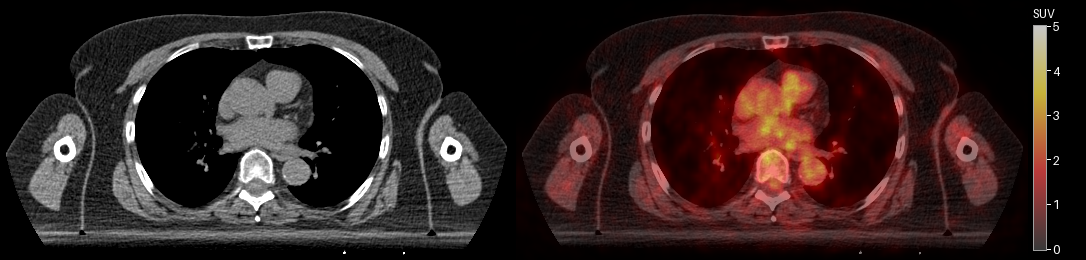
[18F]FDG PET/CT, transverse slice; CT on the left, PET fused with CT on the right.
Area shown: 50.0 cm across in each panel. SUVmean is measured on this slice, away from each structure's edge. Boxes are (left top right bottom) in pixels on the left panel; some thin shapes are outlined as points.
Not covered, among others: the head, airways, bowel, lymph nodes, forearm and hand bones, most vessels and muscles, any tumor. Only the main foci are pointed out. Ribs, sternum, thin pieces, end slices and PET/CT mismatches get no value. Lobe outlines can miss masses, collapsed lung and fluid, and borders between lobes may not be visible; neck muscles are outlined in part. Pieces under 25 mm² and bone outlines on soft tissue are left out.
Thoracic level.
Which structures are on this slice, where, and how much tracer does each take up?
[{"structure": "left lower lobe", "location": "(289 130 380 206)", "uptake": "SUVmean 0.6"}, {"structure": "right lower lobe", "location": "(137 134 237 206)", "uptake": "SUVmean 0.7"}, {"structure": "right middle lobe", "location": "(135 66 227 140)", "uptake": "SUVmean 0.6"}, {"structure": "left upper lobe", "location": "(258 46 380 140)", "uptake": "SUVmean 0.5"}, {"structure": "right upper lobe", "location": "(166 47 259 83)", "uptake": "SUVmean 0.4"}, {"structure": "left atrium", "location": "(231 117 294 146)", "uptake": "SUVmean 2.4"}, {"structure": "right atrium", "location": "(218 87 230 109)"}, {"structure": "aorta", "location": "(231 78 271 114) and (281 157 310 185)", "uptake": "SUVmean 2.3"}, {"structure": "main pulmonary artery", "location": "(266 70 299 102)"}, {"structure": "left deep back muscles", "location": "(261 201 296 220)", "uptake": "SUVmean 0.8"}, {"structure": "right deep back muscles", "location": "(218 200 251 219)", "uptake": "SUVmean 1.0"}, {"structure": "left humerus", "location": "(441 137 461 161)", "uptake": "SUVmean 0.6"}, {"structure": "right humerus", "location": "(54 137 75 162)", "uptake": "SUVmean 0.8"}, {"structure": "sternum", "location": "(246 36 272 48)"}, {"structure": "vertebra", "location": "(240 150 271 182) and (240 192 273 208)", "uptake": "SUVmean 2.4"}, {"structure": "right ribs", "location": "(167 46 193 60) and (134 86 145 103) and (126 123 134 142) and (137 164 153 194) and (233 185 239 193)"}, {"structure": "left ribs", "location": "(337 49 362 68) and (378 97 385 116) and (380 137 388 159) and (340 178 371 210)"}]